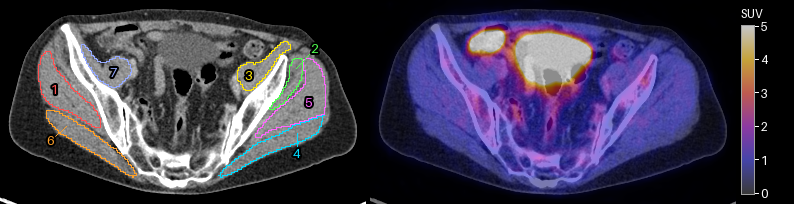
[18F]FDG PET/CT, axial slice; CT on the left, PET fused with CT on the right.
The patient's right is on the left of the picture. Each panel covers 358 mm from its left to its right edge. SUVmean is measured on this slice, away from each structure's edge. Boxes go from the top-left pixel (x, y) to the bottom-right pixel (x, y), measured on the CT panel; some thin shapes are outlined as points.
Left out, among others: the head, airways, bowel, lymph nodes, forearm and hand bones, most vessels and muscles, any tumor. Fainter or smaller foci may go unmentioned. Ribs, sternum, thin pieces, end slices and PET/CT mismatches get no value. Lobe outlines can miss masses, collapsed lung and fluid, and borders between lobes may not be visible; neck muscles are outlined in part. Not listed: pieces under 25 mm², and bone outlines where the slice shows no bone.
Pelvis.
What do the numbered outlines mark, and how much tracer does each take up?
1: right gluteus medius, SUVmean 1.1
2: left gluteus minimus, SUVmean 1.0
3: left iliopsoas, SUVmean 1.2
4: left gluteus maximus, SUVmean 0.8
5: left gluteus medius, SUVmean 1.1
6: right gluteus maximus, SUVmean 0.8
7: right iliopsoas, SUVmean 1.3
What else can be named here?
Urinary bladder: (163, 37) to (206, 53); peak above SUV 5, the top of the scale
Left iliac artery: (231, 75) to (236, 83)
Right iliac artery: (129, 58) to (136, 66)
Left iliac vein: (232, 82) to (241, 94)
Right iliac vein: (131, 67) to (136, 77)
Right gluteus minimus: outline (58, 39) (64, 41) (68, 63) (87, 88) (90, 97) (80, 92) (58, 67) (55, 61); SUVmean 0.9
Left ilium: outline (282, 55) (287, 58) (287, 63) (278, 97) (226, 161) (232, 119) (245, 99) (271, 74); SUVmean 1.5
Right ilium: outline (65, 24) (91, 72) (98, 81) (116, 91) (124, 104) (125, 147) (122, 151) (109, 137) (91, 91) (72, 69) (68, 39) (61, 30) (61, 25); SUVmean 1.6
Sacrum: outline (125, 107) (127, 107) (130, 110) (130, 112) (133, 113) (134, 117) (141, 124) (142, 140) (144, 141) (144, 143) (149, 148) (151, 148) (152, 150) (156, 150) (157, 152) (167, 153) (168, 155) (172, 156) (188, 155) (188, 167) (191, 170) (193, 170) (194, 172) (197, 172) (198, 170) (201, 170) (208, 163) (209, 155) (212, 152) (219, 153) (222, 151) (222, 145) (223, 141) (225, 140) (225, 136) (226, 135) (225, 133) (226, 130) (228, 129) (228, 125) (227, 137) (225, 138) (224, 147) (222, 148) (222, 154) (224, 155) (224, 163) (218, 164) (216, 169) (214, 170) (213, 174) (207, 180) (205, 181) (188, 180) (185, 182) (184, 186) (174, 186) (173, 187) (166, 186) (165, 184) (163, 184) (160, 181) (160, 179) (156, 175) (146, 175) (142, 174) (141, 172) (138, 172) (137, 168) (132, 163) (131, 158) (129, 157) (128, 153) (126, 152) (128, 151) (126, 149) (128, 147) (128, 138) (126, 137) (126, 111); SUVmean 1.1
On PET there is increased uptake at (145, 32) to (221, 86), in or next to the urinary bladder (peak above SUV 5, the top of the scale).
There is also increased uptake at (99, 29) to (134, 52) (peak above SUV 5, the top of the scale).